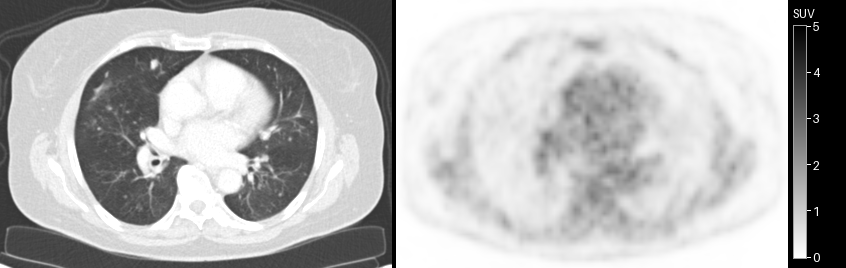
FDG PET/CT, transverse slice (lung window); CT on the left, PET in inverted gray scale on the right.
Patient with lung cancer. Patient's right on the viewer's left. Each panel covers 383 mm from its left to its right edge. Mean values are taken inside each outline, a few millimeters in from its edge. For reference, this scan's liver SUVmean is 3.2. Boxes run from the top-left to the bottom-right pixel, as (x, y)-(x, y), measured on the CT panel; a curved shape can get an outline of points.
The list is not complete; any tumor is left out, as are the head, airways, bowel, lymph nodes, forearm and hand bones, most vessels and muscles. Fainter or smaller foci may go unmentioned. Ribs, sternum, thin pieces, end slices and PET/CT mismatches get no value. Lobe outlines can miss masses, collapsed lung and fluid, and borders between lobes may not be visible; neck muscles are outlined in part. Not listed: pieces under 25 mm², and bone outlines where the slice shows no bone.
The slice passes through the chest.
[{"structure": "left lower lobe", "location": "(224, 146)-(314, 220)", "uptake": "SUVmean 0.6, well below the liver"}, {"structure": "right lower lobe", "location": "(78, 155)-(185, 225)", "uptake": "SUVmean 0.5, well below the liver"}, {"structure": "right middle lobe", "location": "(75, 84)-(159, 157)", "uptake": "SUVmean 0.5, well below the liver"}, {"structure": "left upper lobe", "location": "(209, 49)-(317, 155)", "uptake": "SUVmean 0.4, well below the liver"}, {"structure": "right upper lobe", "location": "(86, 47)-(202, 98)", "uptake": "SUVmean 0.4, well below the liver"}, {"structure": "myocardium", "location": "(243, 93)-(265, 120)"}, {"structure": "left atrium", "location": "(183, 123)-(240, 162)", "uptake": "SUVmean 1.8, below the liver"}, {"structure": "aorta", "location": "(164, 81)-(203, 115) and (218, 169)-(240, 192)", "uptake": "SUVmean 2.0, below the liver"}, {"structure": "junction of the right ventricular outflow tract and the main pulmonary artery", "location": "(204, 63)-(245, 105)", "uptake": "SUVmean 1.6, below the liver"}, {"structure": "left deep back muscles", "location": "(204, 221)-(234, 239)", "uptake": "SUVmean 1.2"}, {"structure": "right deep back muscles", "location": "(168, 221)-(196, 237)", "uptake": "SUVmean 1.1"}, {"structure": "left scapula", "location": "(303, 161)-(342, 210)"}, {"structure": "right scapula", "location": "(49, 160)-(87, 209)"}, {"structure": "sternum", "location": "(177, 38)-(209, 49)"}, {"structure": "vertebrae (parts of two levels)", "location": "(177, 166)-(227, 225) and (184, 216)-(210, 228)", "uptake": "SUVmean 1.6"}, {"structure": "right ribs", "location": "(100, 44)-(128, 63) and (69, 143)-(82, 185) and outline (178, 196) (182, 201) (182, 206) (171, 222) (166, 227) (152, 228) (171, 210) and (97, 207)-(122, 231)"}, {"structure": "left ribs", "location": "(264, 44)-(291, 63) and (314, 130)-(324, 169) and (283, 193)-(304, 219) and outline (217, 195) (234, 215) (249, 223) (257, 224) (260, 228) (248, 229) (230, 225) (214, 204)"}]